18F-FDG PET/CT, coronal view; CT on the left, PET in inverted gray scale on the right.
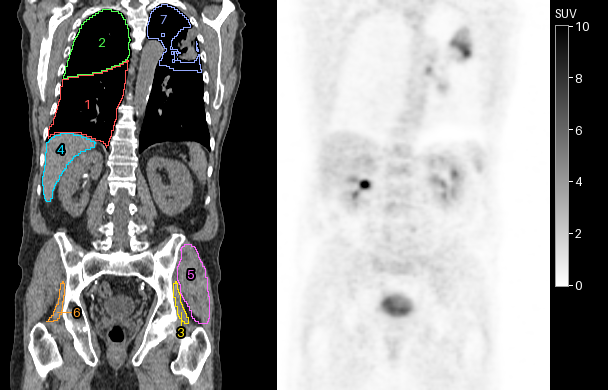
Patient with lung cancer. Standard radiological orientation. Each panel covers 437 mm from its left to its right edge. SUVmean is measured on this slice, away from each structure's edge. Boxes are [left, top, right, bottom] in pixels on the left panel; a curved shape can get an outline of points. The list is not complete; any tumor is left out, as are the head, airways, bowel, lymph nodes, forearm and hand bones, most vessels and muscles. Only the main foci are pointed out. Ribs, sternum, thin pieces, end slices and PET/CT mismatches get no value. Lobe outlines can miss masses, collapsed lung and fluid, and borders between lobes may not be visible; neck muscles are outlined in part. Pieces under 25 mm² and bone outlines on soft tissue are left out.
The plane lies in the back part of the trunk.
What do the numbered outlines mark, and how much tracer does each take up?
1: right lower lobe, SUVmean 0.4
2: right upper lobe, SUVmean 0.4
3: left gluteus minimus, SUVmean 0.7
4: liver, SUVmean 1.6
5: left gluteus medius, SUVmean 0.7
6: right gluteus minimus
7: left upper lobe, SUVmean 0.4
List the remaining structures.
Urinary bladder: [125, 304, 133, 314] and [105, 304, 110, 312]
Left kidney: [147, 156, 193, 215]; SUVmean 2.1
Right kidney: [58, 150, 102, 215]; SUVmean 1.9
Left lower lobe: [139, 64, 209, 151]; SUVmean 0.3
Spleen: [186, 142, 207, 183]; SUVmean 1.3
Aorta: [134, 41, 163, 115]; SUVmean 1.4
Portal and splenic vein: [181, 156, 186, 160]
Right gluteus medius: [26, 238, 59, 327]; SUVmean 0.7
Left psoas: [138, 172, 155, 226]; SUVmean 1.0
Right psoas: [86, 172, 106, 228]; SUVmean 0.9
Left ilium, acetabulum and ischium: outline 175,232 184,236 170,277 176,318 166,328 164,338 144,354 138,365 133,365 132,358 135,352 139,350 158,299 157,292 153,288 156,267 155,253 156,251 161,251 167,245 167,242; SUVmean 0.9
Right ilium, acetabulum and ischium: outline 55,232 63,232 71,247 66,255 69,263 75,266 80,262 81,278 84,286 78,292 77,299 87,322 89,344 96,358 94,365 86,363 76,351 74,339 64,323 62,309 64,308 66,272 60,258 59,246 54,237; SUVmean 0.8
Sacrum: [81, 251, 155, 284]; SUVmean 1.6
Right clavicle: [65, 0, 75, 3]
Left femur: [162, 321, 209, 383]; SUVmean 0.5
Right femur: [29, 324, 61, 378]; SUVmean 0.4
Left scapula: outline 223,0 229,0 233,8 219,26 219,80 223,86 223,91 217,108 214,108 219,61 219,39 215,30 203,21 203,17 215,19 222,8; SUVmean 0.9
Right scapula: outline 66,2 72,4 72,10 67,18 58,22 52,34 42,98 37,81 40,47 43,37 48,33 51,9 56,6 62,7 and [29, 0, 36, 3]; SUVmean 0.9
Vertebrae (parts of 14 levels): [120, 0, 129, 3] and [139, 0, 146, 1] and [122, 0, 148, 23] and [132, 22, 146, 35] and [134, 34, 143, 46] and [134, 47, 140, 50] and [123, 107, 131, 108] and [118, 111, 134, 125] and [112, 126, 136, 141] and [109, 141, 136, 158] and [107, 161, 136, 179] and [109, 182, 135, 194] and [106, 202, 113, 213] and [129, 204, 136, 213] and [99, 221, 111, 233] and [128, 221, 146, 233] and [130, 236, 148, 250] and [92, 238, 110, 248] and [115, 251, 125, 254]; SUVmean 1.8
Right ribs: [82, 7, 99, 16] and [73, 19, 78, 29] and [67, 32, 74, 40] and [64, 47, 69, 57] and [58, 66, 64, 76] and [55, 84, 59, 96] and [51, 103, 55, 113] and [43, 127, 47, 140] and [40, 154, 43, 164] and [37, 184, 39, 194]
Left ribs: [148, 0, 185, 8] and [189, 17, 196, 27] and [197, 36, 202, 42] and [200, 52, 205, 63] and [203, 71, 207, 83] and [203, 92, 207, 102] and [206, 112, 209, 125] and [210, 139, 213, 149] and [208, 167, 211, 175] and [206, 197, 208, 203]
Increased uptake in or close to the urinary bladder lies at [104, 296, 133, 316]; peak SUV 6.6 in this picture. On PET there is increased uptake at [164, 182, 167, 186], [166, 193, 168, 196] and [175, 171, 179, 177], in or next to the left kidney (brightest of these: peak SUV 5.4 in this picture). On PET there is increased uptake at [75, 178, 78, 181], [75, 191, 80, 198] and [82, 180, 92, 188], in or next to the right kidney (highest among them: peak above SUV 10, the top of the scale).
Focal uptake in the left lung field, in or next to the left upper lobe, at [172, 30, 194, 59]: peak SUV 7.3 in this picture. There is a focus of increased uptake in the chest, left of the midline (peak SUV 2.8 in this picture), at [162, 84, 165, 89].